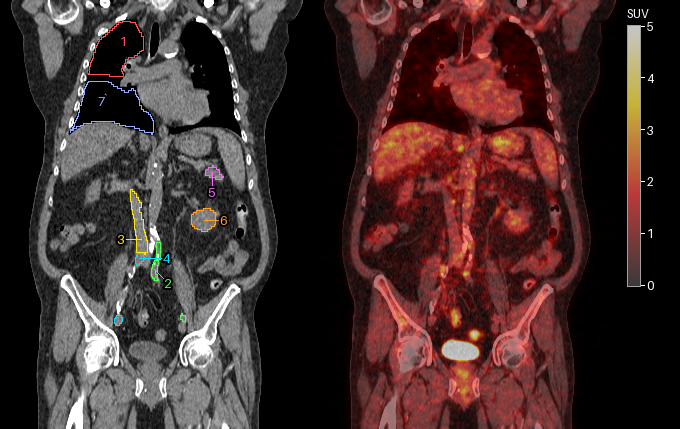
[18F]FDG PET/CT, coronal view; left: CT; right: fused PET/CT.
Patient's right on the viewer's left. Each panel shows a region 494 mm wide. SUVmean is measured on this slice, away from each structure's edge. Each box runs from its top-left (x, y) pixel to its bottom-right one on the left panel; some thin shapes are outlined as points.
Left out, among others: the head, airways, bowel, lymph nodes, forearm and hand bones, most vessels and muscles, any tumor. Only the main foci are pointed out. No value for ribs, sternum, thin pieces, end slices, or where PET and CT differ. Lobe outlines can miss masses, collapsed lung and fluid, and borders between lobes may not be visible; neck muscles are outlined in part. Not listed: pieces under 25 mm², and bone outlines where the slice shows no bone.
The plane lies in the middle of the trunk.
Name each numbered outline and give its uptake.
1: right upper lobe, SUVmean 0.5, well below the liver
2: left iliac or femoral artery
3: inferior vena cava, SUVmean 1.5, below the liver
4: right iliac or femoral vein, SUVmean 1.8, similar to the liver
5: pancreas, SUVmean 1.6, below the liver
6: left kidney, SUVmean 2.0, similar to the liver
7: right lower lobe, SUVmean 0.5, well below the liver
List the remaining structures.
Left adrenal gland: (173, 161) to (185, 171)
Right adrenal gland: (126, 141) to (133, 151) and (124, 161) to (127, 164)
Urinary bladder: (129, 341) to (166, 361); peak above SUV 5, the top of the scale
Right kidney: (85, 180) to (100, 201)
Liver: (60, 122) to (133, 181) and (139, 135) to (149, 151); SUVmean 2.1
Left lower lobe: outline (224, 103) (232, 103) (232, 111) (233, 112) (233, 119) (235, 120) (235, 123) (237, 124) (237, 126) (238, 127) (238, 130) (239, 131) (239, 134) (238, 134) (238, 133) (236, 132) (235, 130) (232, 130) (231, 128) (228, 128) (227, 126) (194, 126) (193, 128) (187, 128) (186, 130) (181, 130) (180, 132) (170, 132) (170, 129) (180, 129) (181, 127) (191, 127) (192, 126) (195, 126) (196, 124) (199, 124) (200, 122) (202, 121) (202, 120) (207, 120) (208, 118) (210, 117) (211, 114) (212, 114) (213, 116) (214, 116) (215, 114) (219, 114) (220, 112) (224, 110); SUVmean 0.4, well below the liver
Right middle lobe: (88, 75) to (121, 87) and (122, 88) to (130, 91)
Left upper lobe: (181, 22) to (232, 115); SUVmean 0.7, well below the liver
Spleen: (203, 127) to (244, 188); SUVmean 1.7, below the liver
Stomach: (173, 131) to (210, 156); SUVmean 2.3, similar to the liver
Myocardium: (178, 88) to (209, 125); SUVmean 1.4, below the liver
Left atrium: (140, 79) to (185, 117); SUVmean 1.8, similar to the liver
Left ventricle: (180, 96) to (196, 117); SUVmean 1.8, similar to the liver
Aorta: (148, 161) to (162, 243) and (158, 41) to (176, 53); SUVmean 1.8, similar to the liver
Right iliac artery: (116, 287) to (127, 312) and (126, 264) to (134, 278); SUVmean 2.2, similar to the liver
Right common iliac artery: (149, 244) to (153, 252)
Left external iliac vein: (178, 320) to (185, 332)
Left common iliac vein: (142, 257) to (149, 267)
Portal and splenic vein: (194, 161) to (204, 168)
Pulmonary artery: (126, 58) to (180, 81); SUVmean 1.3, below the liver
Left gluteus medius: (232, 318) to (239, 332)
Right gluteus medius: (53, 296) to (68, 349); SUVmean 1.1
Left gluteus minimus: (220, 302) to (237, 346); SUVmean 1.0
Right gluteus minimus: (67, 296) to (80, 344); SUVmean 1.1
Left iliopsoas: outline (176, 262) (180, 264) (188, 277) (188, 284) (196, 307) (200, 307) (224, 290) (223, 299) (205, 318) (201, 327) (193, 331) (187, 329) (186, 315) (176, 289) and (210, 356) to (223, 391); SUVmean 0.9
Right iliopsoas: outline (119, 257) (124, 257) (125, 269) (119, 293) (113, 305) (111, 323) (110, 325) (104, 325) (83, 301) (79, 295) (78, 287) (93, 300) (103, 302) (109, 270) and (84, 380) to (89, 389); SUVmean 0.9
Left ilium and acetabulum: outline (232, 283) (239, 289) (226, 303) (223, 314) (216, 320) (216, 332) (213, 342) (199, 344) (190, 353) (186, 354) (186, 364) (183, 364) (179, 361) (179, 347) (182, 339) (187, 333) (202, 329) (217, 305) (224, 299) (224, 294); SUVmean 1.4
Left pubic bone: (158, 377) to (165, 396)
Right ilium and acetabulum: outline (65, 274) (70, 275) (78, 295) (87, 308) (104, 326) (114, 333) (118, 343) (119, 354) (116, 364) (114, 364) (114, 358) (105, 346) (89, 344) (85, 340) (85, 324) (79, 316) (79, 311) (67, 290) (60, 286) (60, 279); SUVmean 1.4
Right pubic bone: (135, 378) to (143, 396)
Left clavicle: (204, 0) to (212, 6)
Right clavicle: (100, 0) to (108, 6)
Left femur: (189, 343) to (212, 368) and (221, 423) to (228, 428); SUVmean 0.8
Right femur: (84, 341) to (111, 374) and (66, 392) to (82, 428); SUVmean 0.7
Right humerus: (48, 0) to (78, 23); SUVmean 0.6
Right scapula: (86, 2) to (92, 6)
Vertebra: (150, 0) to (171, 8); SUVmean 2.0
Right ribs: (115, 15) to (125, 21) and (98, 28) to (106, 35) and (90, 43) to (94, 50) and (83, 60) to (87, 68) and (81, 73) to (85, 81) and (78, 88) to (82, 95) and (74, 101) to (78, 110) and (68, 118) to (73, 128) and (60, 141) to (64, 149) and (54, 165) to (57, 173) and (48, 197) to (52, 205)
Left ribs: (196, 17) to (205, 21) and (212, 32) to (219, 36) and (224, 47) to (228, 53) and (229, 66) to (232, 72) and (232, 81) to (235, 87) and (234, 94) to (237, 102) and (234, 111) to (238, 119) and (241, 131) to (246, 141) and (247, 154) to (249, 164) and (249, 180) to (251, 186)
There is also increased uptake at (158, 332) to (163, 336) (peak above SUV 5, the top of the scale).